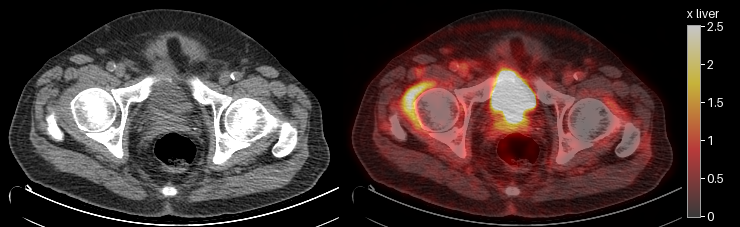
[18F]FDG PET/CT, axial view; left: CT; right: fused PET/CT.
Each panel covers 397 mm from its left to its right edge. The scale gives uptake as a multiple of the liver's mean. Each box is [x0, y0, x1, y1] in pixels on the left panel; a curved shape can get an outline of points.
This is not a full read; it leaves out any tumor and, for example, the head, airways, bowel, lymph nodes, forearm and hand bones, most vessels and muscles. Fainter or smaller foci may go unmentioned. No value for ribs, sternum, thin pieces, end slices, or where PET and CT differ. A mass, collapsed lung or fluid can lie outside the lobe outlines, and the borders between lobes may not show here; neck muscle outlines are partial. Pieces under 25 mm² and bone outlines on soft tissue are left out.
Pelvis.
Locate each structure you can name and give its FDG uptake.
Urinary bladder [148, 61, 191, 118]: peak above 2.5 times the liver's mean, the top of the scale. The left femoral artery is at [230, 72, 242, 80]. The right femoral artery is at [106, 62, 115, 71]. Left femoral vein at [218, 72, 230, 85]. Right femoral vein: [115, 65, 124, 77]. Left gluteus maximus, [191, 154, 304, 201], mean uptake 0.3 times the liver's. Right gluteus maximus, outline 37,138 130,178 142,188 144,195 140,199 132,199 86,177 52,166 37,151, mean uptake 0.3 times the liver's. Right gluteus medius [34, 98, 48, 130]: mean uptake 0.4 times the liver's. Left iliopsoas [234, 76, 269, 99]: mean uptake 0.3 times the liver's. Right iliopsoas [79, 65, 112, 83]: mean uptake 0.4 times the liver's. The left hip bone around the acetabulum is at outline 194,79 210,90 231,98 220,113 219,126 223,131 227,130 247,140 249,144 234,151 221,163 213,162 216,135 212,110 195,97, mean uptake 0.4 times the liver's. Right hip bone around the acetabulum, outline 148,77 158,80 150,86 147,96 135,102 127,111 121,135 122,155 117,157 87,133 109,128 119,120 121,109 111,90 133,86, mean uptake 0.6 times the liver's. Coccyx or lowest sacrum at [162, 187, 176, 195]. The left femur is at [225, 98, 296, 156], mean uptake 0.1 times the liver's. The right femur is at [70, 88, 115, 134] and [47, 115, 61, 139], mean uptake 0.3 times the liver's.
There is increased uptake at [62, 86, 80, 110] (peak above 2.5 times the liver's mean, the top of the scale).